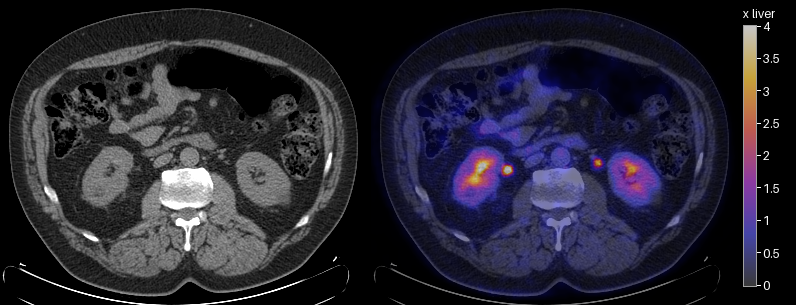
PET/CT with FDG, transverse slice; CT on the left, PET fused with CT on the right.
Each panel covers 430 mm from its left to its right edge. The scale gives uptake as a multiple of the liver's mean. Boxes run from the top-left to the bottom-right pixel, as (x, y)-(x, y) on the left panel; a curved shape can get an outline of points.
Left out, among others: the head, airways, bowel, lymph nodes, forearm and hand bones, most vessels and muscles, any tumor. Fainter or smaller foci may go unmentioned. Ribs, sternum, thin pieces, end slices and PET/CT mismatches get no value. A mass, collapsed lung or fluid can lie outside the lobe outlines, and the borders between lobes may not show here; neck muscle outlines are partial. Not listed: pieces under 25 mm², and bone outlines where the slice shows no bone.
Abdominal level.
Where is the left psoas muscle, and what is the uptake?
At (213, 177)-(233, 214); about 0.3 x liver.
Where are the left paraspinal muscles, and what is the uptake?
At (193, 225)-(262, 272); about 0.3 x liver.
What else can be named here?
IVC: (153, 153)-(172, 167)
Aorta: (180, 148)-(198, 166); about 0.9 x liver
Vertebrae (parts of two levels): (163, 170)-(208, 186) and (165, 203)-(199, 208) and (200, 213)-(204, 218) and outline (194, 218) (198, 219) (198, 223) (192, 225) (189, 230) (187, 246) (186, 231) (182, 226) (176, 224) (176, 221) (177, 219) (182, 219) (188, 222)
Right psoas muscle: (143, 185)-(160, 219); about 0.3 x liver
Right paraspinal muscles: (111, 228)-(182, 274); about 0.3 x liver
Right ribs: (50, 197)-(56, 202) and (83, 233)-(97, 240)
Left kidney: (235, 152)-(289, 206); about 1.3 x liver
Right kidney: (82, 146)-(133, 206); about 1.6 x liver
On PET there is increased uptake at (223, 159)-(230, 166), (254, 161)-(267, 176) and (262, 184)-(267, 188), in or next to the left kidney (highest among them: up to 3.4 x liver). Increased uptake in or close to the right kidney lies at (92, 158)-(122, 186) and (131, 165)-(141, 175); brightest of these: peak above the display maximum of 4 x liver.